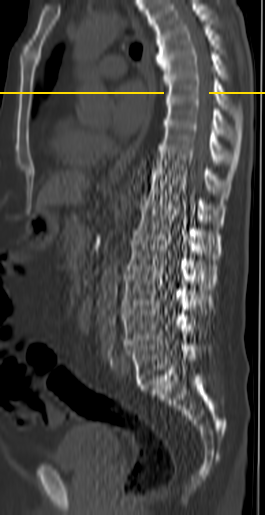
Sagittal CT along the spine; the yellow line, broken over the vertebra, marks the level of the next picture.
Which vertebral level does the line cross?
The line crosses the T8 vertebral body.
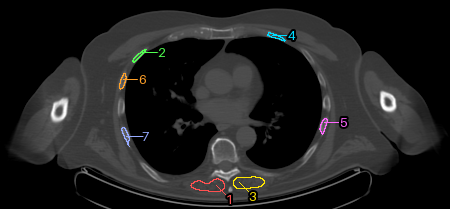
CT, axial slice, bone window.
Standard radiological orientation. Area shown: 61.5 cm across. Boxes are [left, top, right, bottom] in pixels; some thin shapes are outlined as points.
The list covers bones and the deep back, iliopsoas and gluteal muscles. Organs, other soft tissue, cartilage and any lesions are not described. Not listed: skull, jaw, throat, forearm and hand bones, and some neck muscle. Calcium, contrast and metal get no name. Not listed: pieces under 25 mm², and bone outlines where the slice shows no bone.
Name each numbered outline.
1: right paraspinal muscles
2: right rib 4
3: left paraspinal muscles
4: left rib 3
5: left rib 7
6: right rib 5
7: right rib 7
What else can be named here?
T8: [211, 138, 237, 164] and [210, 169, 239, 180]
Left rib 4: [302, 49, 313, 64]
Left rib 5: [318, 73, 325, 86]
Left rib 6: [323, 96, 329, 110]
Left rib 8: [298, 144, 316, 167]
Left rib 9: [256, 170, 271, 175]
Right rib 3: [163, 36, 171, 42]
Right rib 6: [118, 99, 124, 115]
Right rib 8: [140, 162, 166, 181]
Sternum: [209, 28, 234, 38]
Left humerus: [380, 90, 396, 112]
Right humerus: [51, 98, 68, 122]